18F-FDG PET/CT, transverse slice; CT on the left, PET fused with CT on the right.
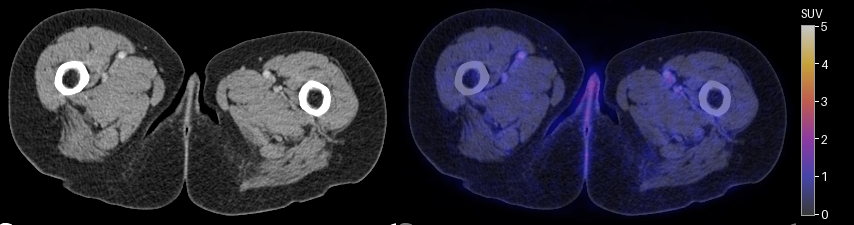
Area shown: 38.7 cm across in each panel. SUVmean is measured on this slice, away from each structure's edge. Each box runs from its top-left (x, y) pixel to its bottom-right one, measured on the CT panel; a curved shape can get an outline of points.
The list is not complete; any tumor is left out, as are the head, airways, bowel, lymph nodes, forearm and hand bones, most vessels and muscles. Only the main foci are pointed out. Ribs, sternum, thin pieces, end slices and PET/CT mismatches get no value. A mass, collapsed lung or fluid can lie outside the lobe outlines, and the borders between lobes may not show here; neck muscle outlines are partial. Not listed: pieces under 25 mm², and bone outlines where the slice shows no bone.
Level of the upper thighs, below the pelvic bones.
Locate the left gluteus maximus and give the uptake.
At (257, 134) to (325, 184); SUVmean 0.5.
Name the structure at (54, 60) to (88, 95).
Right femur, SUVmean 0.6.
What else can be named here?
Left femur: (299, 80) to (330, 116); SUVmean 0.6
Right gluteus maximus: (63, 115) to (99, 157); SUVmean 0.5